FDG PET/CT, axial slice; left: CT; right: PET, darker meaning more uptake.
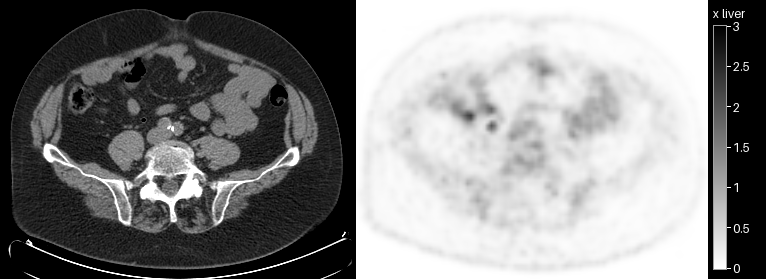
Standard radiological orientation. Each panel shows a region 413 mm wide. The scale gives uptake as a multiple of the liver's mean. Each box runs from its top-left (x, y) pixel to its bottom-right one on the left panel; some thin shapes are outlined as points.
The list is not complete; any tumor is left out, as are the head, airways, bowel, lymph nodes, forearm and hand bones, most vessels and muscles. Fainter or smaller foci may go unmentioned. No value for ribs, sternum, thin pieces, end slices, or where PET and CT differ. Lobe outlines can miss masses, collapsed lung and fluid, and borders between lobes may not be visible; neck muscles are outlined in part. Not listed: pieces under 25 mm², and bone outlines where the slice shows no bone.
Pelvic level.
| Structure | Location | Uptake |
|---|---|---|
| left common iliac artery | (171, 122) to (183, 134) | - |
| right common iliac artery | (157, 118) to (171, 130) | - |
| left common iliac vein | (163, 132) to (170, 138) | - |
| right common iliac vein | (147, 129) to (160, 143) | - |
| left deep back muscles | (179, 202) to (208, 232) | mean uptake 0.2 times the liver's |
| right deep back muscles | (134, 201) to (166, 230) | mean uptake 0.4 times the liver's |
| left gluteus maximus | (232, 205) to (244, 212) | - |
| right gluteus maximus | (84, 198) to (111, 216) | - |
| left gluteus medius | outline (282, 167) (289, 169) (282, 180) (249, 197) (240, 205) (231, 206) (232, 195) (237, 189) (257, 182) | mean uptake 0.3 times the liver's |
| right gluteus medius | outline (53, 164) (72, 170) (105, 188) (112, 199) (112, 210) (93, 195) (61, 179) (53, 171) | mean uptake 0.4 times the liver's |
| left psoas | (198, 137) to (236, 165) | mean uptake 0.4 times the liver's |
| left iliacus | (228, 171) to (249, 178) | - |
| right psoas | (111, 132) to (143, 166) | mean uptake 0.4 times the liver's |
| right iliacus | (82, 164) to (112, 176) | - |
| left ilium | outline (291, 148) (296, 148) (298, 152) (295, 164) (284, 165) (257, 180) (237, 185) (229, 195) (222, 219) (217, 224) (214, 223) (212, 205) (220, 182) (257, 177) | mean uptake 0.6 times the liver's |
| right ilium | outline (48, 144) (86, 172) (103, 179) (120, 180) (130, 206) (129, 224) (120, 221) (114, 196) (104, 183) (73, 167) (49, 161) (44, 155) (44, 147) | mean uptake 0.6 times the liver's |
| sacrum | (125, 182) to (132, 188) | - |
| vertebra | (135, 148) to (204, 184) and outline (187, 180) (196, 194) (188, 198) (181, 197) (174, 202) (174, 221) (171, 221) (170, 207) (165, 201) (144, 197) (152, 188) (168, 198) (174, 197) | mean uptake 0.9 times the liver's |